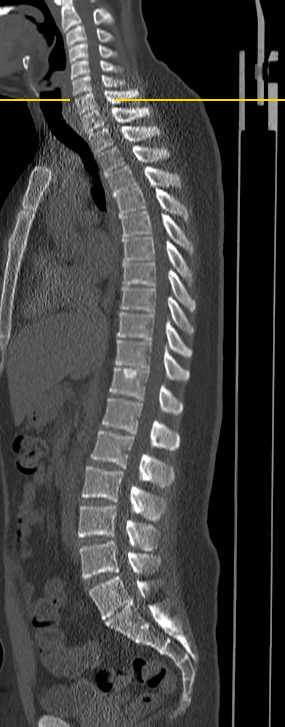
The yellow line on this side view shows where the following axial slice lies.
The line crosses the C7 vertebral body.
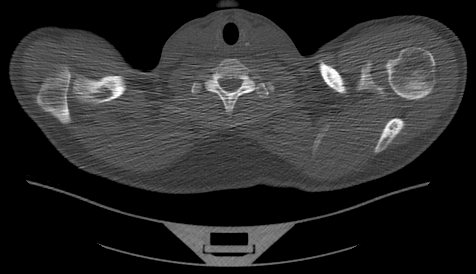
CT, axial slice, bone window.
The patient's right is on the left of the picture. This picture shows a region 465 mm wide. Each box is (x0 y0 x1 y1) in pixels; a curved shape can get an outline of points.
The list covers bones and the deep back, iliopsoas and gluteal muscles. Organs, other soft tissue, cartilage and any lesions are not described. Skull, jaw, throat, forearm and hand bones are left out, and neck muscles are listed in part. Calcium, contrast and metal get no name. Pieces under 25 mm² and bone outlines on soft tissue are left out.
Anatomy:
C7: (199 59 260 113)
Part of T1: (256 83 267 98) and (191 83 200 93)
Left clavicle: (319 60 349 94)
Right clavicle: (72 76 125 103)
Left humerus: (385 46 434 99)
Left scapula: (354 60 392 101) and (374 117 407 152)
Right scapula: (38 63 71 123)
Left paraspinal muscles (part): (236 97 266 132)
Right paraspinal muscles (part): (193 96 221 128)